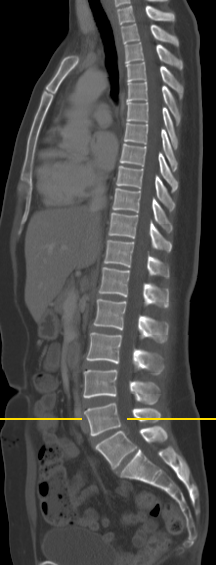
Sagittal CT along the spine; the yellow line, broken over the vertebra, marks the level of the next picture.
The line runs through the body of L5.
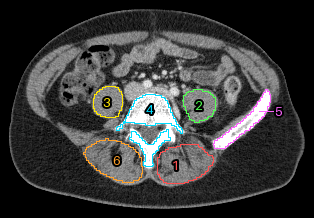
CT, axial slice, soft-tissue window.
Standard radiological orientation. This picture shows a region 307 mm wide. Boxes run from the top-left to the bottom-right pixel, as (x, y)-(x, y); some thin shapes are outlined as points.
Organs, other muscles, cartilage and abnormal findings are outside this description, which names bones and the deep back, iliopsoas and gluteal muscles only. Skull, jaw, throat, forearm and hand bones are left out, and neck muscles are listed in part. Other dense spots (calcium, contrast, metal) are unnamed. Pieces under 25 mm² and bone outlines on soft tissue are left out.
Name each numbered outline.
1: left deep back muscles
2: left psoas
3: right psoas
4: L5 vertebra
5: left ilium
6: right deep back muscles